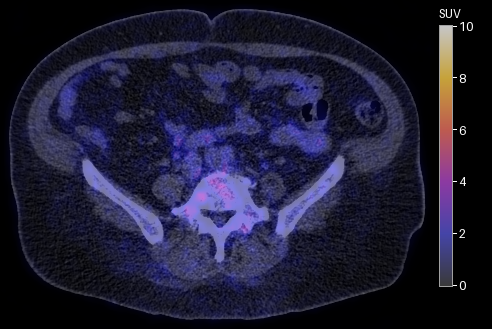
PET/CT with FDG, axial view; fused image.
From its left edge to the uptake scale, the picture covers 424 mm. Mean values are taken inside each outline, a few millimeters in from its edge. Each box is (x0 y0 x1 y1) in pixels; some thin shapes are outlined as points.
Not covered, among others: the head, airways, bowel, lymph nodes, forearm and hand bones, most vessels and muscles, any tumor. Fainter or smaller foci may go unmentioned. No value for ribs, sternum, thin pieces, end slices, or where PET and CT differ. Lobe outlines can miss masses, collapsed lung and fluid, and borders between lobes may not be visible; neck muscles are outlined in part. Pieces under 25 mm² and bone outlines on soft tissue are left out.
Level of the iliac crests.
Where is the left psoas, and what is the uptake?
At (259 173 283 198); SUVmean 0.8.
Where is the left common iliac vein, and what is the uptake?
At (206 150 237 173); SUVmean 1.6.
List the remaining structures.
Vertebra: outline 221,173 239,182 244,181 252,203 258,208 266,208 267,218 255,221 251,227 242,220 240,226 230,230 224,238 223,257 218,260 215,238 209,232 199,232 198,219 179,217 173,210 190,200 202,179; SUVmean 2.3
Right ilium: outline 85,158 125,198 157,216 163,230 161,241 150,243 138,222 120,204 88,183 82,172 82,159; SUVmean 1.5
Right iliac artery: (184 132 215 151); SUVmean 2.0
Left gluteus medius: (298 193 340 230); SUVmean 0.7
Left common iliac artery: (222 146 236 161)
Right gluteus medius: (85 190 138 235); SUVmean 0.8
Right common iliac vein: (182 154 200 180); SUVmean 1.7
Right psoas: (153 174 183 201); SUVmean 0.8
Left deep back muscles: (227 233 281 277); SUVmean 0.8
Right deep back muscles: (161 230 214 278); SUVmean 0.8
Left ilium: outline 338,154 343,156 341,177 303,211 286,237 276,234 279,211 318,181; SUVmean 1.6